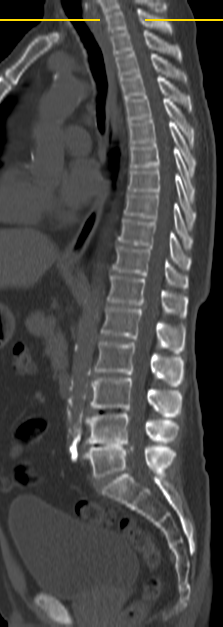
Sagittal CT along the spine; the yellow line, broken over the vertebra, marks the level of the next picture.
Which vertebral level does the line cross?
The slice is at T1.
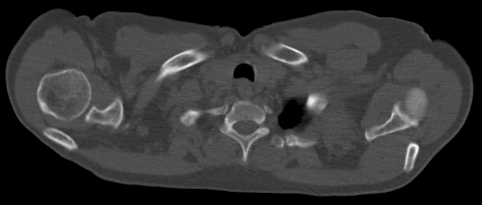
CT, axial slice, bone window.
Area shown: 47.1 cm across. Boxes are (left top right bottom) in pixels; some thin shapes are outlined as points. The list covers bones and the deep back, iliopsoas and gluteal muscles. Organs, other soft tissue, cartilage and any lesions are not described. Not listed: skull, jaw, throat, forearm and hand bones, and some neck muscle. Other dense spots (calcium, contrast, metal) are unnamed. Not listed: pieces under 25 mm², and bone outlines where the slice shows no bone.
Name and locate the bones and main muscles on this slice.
T1 at (220 101 268 160). Part of T2 at (271 135 283 146). Left rib 1 at (306 93 327 112). The left rib 2 is at (282 135 314 146). Right rib 1 at (180 110 201 125) and (208 107 226 114). Left clavicle: (263 43 308 66). Right clavicle at outline 196,48 207,53 208,57 153,85 155,76 168,59. Left humerus: (401 87 428 119). Right humerus at (37 68 91 120). Left scapula: (365 100 419 140) and (403 141 419 170). Right scapula: (83 96 123 130) and (44 127 76 150). The left paraspinal muscles are at (252 141 282 168). The right paraspinal muscles are at (204 137 237 162).